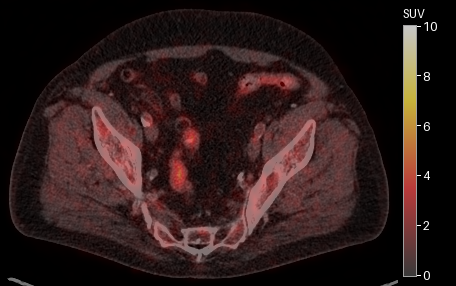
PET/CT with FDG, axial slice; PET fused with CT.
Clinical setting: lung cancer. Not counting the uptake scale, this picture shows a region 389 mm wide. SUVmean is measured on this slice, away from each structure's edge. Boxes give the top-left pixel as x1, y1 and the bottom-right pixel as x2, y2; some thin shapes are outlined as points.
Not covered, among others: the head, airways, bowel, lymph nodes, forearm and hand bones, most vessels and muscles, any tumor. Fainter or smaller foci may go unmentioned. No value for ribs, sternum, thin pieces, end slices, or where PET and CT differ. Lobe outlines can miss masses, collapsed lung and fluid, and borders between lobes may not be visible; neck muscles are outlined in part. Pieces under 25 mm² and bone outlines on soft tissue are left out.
The slice passes through the pelvis.
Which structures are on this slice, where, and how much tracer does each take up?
[{"structure": "left external iliac artery", "location": "x1=254 y1=123 x2=264 y2=136"}, {"structure": "right external iliac artery", "location": "x1=141 y1=112 x2=152 y2=125"}, {"structure": "left external iliac vein", "location": "x1=247 y1=134 x2=260 y2=159"}, {"structure": "right external iliac vein", "location": "x1=145 y1=124 x2=158 y2=140"}, {"structure": "left gluteus maximus", "location": "outline 342,203 349,207 349,214 335,228 279,243 253,256 244,253 248,244 277,224", "uptake": "mean SUV 0.7"}, {"structure": "right gluteus maximus", "location": "outline 47,181 65,194 83,198 140,226 155,241 152,253 141,253 124,243 51,219 42,202 42,189", "uptake": "mean SUV 0.7"}, {"structure": "left gluteus medius", "location": "x1=281 y1=132 x2=352 y2=211", "uptake": "mean SUV 1.0"}, {"structure": "right gluteus medius", "location": "x1=48 y1=120 x2=116 y2=199", "uptake": "mean SUV 1.0"}, {"structure": "left gluteus minimus", "location": "outline 328,126 337,127 341,134 330,150 326,165 303,182 288,185 288,180 313,159 319,134", "uptake": "mean SUV 1.0"}, {"structure": "right gluteus minimus", "location": "outline 74,109 81,110 86,117 90,140 112,169 113,179 99,173 80,151 70,119", "uptake": "mean SUV 1.2"}, {"structure": "left iliopsoas muscle", "location": "x1=262 y1=100 x2=324 y2=156", "uptake": "mean SUV 1.0"}, {"structure": "right iliopsoas muscle", "location": "outline 85,92 96,92 116,101 140,126 140,139 131,142 120,133 98,106 84,99", "uptake": "mean SUV 1.0"}, {"structure": "left iliac bone", "location": "outline 308,120 315,121 309,160 283,184 248,233 247,204 251,189 261,177 265,163 280,152", "uptake": "mean SUV 1.7"}, {"structure": "right iliac bone", "location": "outline 94,106 103,112 117,132 140,150 141,193 150,218 147,222 142,207 134,202 134,195 97,149 91,119", "uptake": "mean SUV 1.9"}, {"structure": "sacrum", "location": "outline 242,211 246,223 244,239 235,248 216,246 209,253 202,254 198,262 195,254 180,246 161,245 154,237 153,221 158,221 177,241 184,237 182,229 216,227 213,239 220,243 230,233 231,223 242,216", "uptake": "mean SUV 1.2"}]